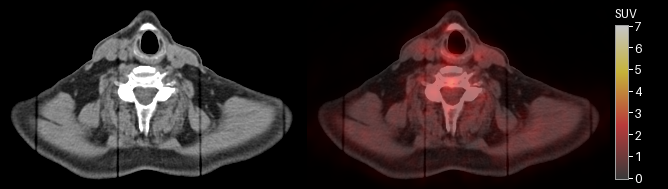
PET/CT with FDG, axial view; CT on the left, PET fused with CT on the right.
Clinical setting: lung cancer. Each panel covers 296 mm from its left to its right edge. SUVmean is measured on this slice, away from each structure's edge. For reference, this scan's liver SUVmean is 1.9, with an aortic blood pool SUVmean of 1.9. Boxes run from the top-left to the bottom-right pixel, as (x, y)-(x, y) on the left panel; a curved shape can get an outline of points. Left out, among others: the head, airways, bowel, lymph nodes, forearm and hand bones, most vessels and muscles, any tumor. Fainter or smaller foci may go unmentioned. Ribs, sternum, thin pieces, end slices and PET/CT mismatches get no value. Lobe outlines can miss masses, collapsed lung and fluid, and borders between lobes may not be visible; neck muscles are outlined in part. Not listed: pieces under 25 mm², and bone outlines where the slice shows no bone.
The slice passes through the lower neck.
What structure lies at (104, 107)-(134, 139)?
Right deep back muscles (part), SUVmean 0.8.
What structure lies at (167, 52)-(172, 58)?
Left thyroid lobe.
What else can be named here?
Left deep back muscles (part): (152, 110)-(180, 139); SUVmean 0.8
Cervical vertebrae (parts of three levels): (134, 67)-(154, 73) and (115, 73)-(165, 101) and (157, 87)-(176, 96) and (155, 96)-(166, 101) and (135, 99)-(156, 133); SUVmean 1.5